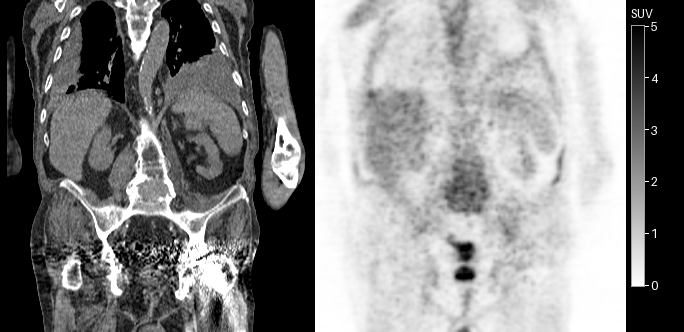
PET/CT with FDG, coronal view; left: CT; right: PET, darker meaning more uptake.
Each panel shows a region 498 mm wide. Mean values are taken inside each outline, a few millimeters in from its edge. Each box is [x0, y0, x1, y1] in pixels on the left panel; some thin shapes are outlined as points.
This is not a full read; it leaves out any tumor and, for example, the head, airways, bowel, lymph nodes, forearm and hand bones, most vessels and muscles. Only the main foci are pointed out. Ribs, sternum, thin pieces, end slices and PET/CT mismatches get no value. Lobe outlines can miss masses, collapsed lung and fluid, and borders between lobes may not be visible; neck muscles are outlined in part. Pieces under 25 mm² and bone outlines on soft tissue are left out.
The plane lies in the back part of the trunk.
| Structure | Location | Uptake |
|---|---|---|
| left adrenal | [173, 122, 175, 130] | - |
| left kidney | [187, 133, 222, 177] | mean SUV 1.4, below the liver |
| right kidney | [87, 124, 112, 170] | mean SUV 1.8, similar to the liver |
| liver | [49, 90, 111, 179] | mean SUV 2.1 |
| lower lobe of the left lung | [161, 2, 214, 74] | mean SUV 0.5, well below the liver |
| lower lobe of the right lung | [79, 19, 123, 100] and [67, 86, 73, 91] and [112, 30, 114, 37] | mean SUV 0.8, well below the liver |
| upper lobe of the left lung | [171, 0, 203, 16] | - |
| upper lobe of the right lung | [82, 4, 114, 40] | mean SUV 0.6, well below the liver |
| spleen | [171, 92, 241, 155] | mean SUV 1.5, below the liver |
| aorta | [138, 21, 169, 108] | mean SUV 1.5, below the liver |
| right gluteus maximus | [80, 306, 99, 323] | - |
| left gluteus medius | [216, 201, 248, 248] | mean SUV 0.8 |
| right gluteus medius | [49, 189, 85, 258] | mean SUV 0.7 |
| left gluteus minimus | [207, 212, 220, 245] | - |
| left iliopsoas muscle | outline 168,144 175,150 179,166 186,178 187,188 190,192 196,195 212,195 223,191 222,200 205,209 192,209 183,195 177,190 176,184 171,177 171,159 166,151 | mean SUV 1.0 |
| right psoas muscle | [109, 146, 133, 194] | mean SUV 1.2 |
| right iliacus muscle | [89, 191, 100, 202] | - |
| left pelvic bone | outline 235,184 242,186 247,202 239,198 234,202 226,203 206,219 201,239 204,244 209,244 213,248 205,253 205,256 208,257 208,265 197,274 193,282 187,287 187,295 180,299 176,297 176,291 179,286 179,274 176,268 181,262 182,255 190,241 190,236 181,227 190,212 203,212 215,206 223,200 226,193 | mean SUV 1.4 |
| right iliac bone and ischium | outline 65,178 69,178 77,186 79,186 80,188 83,189 85,193 85,196 90,203 95,204 96,206 102,206 103,204 108,204 106,209 109,215 112,218 114,218 115,228 113,228 111,232 109,232 105,236 104,243 107,244 108,247 114,253 114,256 116,257 118,262 121,264 120,271 118,272 118,275 116,276 115,279 115,284 120,289 121,292 117,293 116,295 112,292 112,289 110,288 110,279 107,277 108,274 110,273 110,263 107,260 105,260 104,256 102,256 106,252 105,244 102,241 101,238 99,237 98,233 96,232 96,225 94,218 91,212 87,209 86,206 83,203 80,202 80,199 77,198 74,193 71,192 69,188 63,187 62,185 60,185 60,182 62,180 64,180 | mean SUV 1.6 |
| sacrum | [107, 197, 189, 226] | mean SUV 2.5 |
| left femur | [211, 255, 236, 295] | mean SUV 0.5 |
| right femur | [62, 259, 81, 290] | mean SUV 0.5 |
| left humerus | [271, 118, 299, 168] | mean SUV 0.6 |
| right scapula | [55, 0, 65, 12] | mean SUV 1.6 |
| vertebrae (parts of 10 levels) | [129, 0, 133, 3] and [127, 0, 151, 18] and [127, 17, 151, 35] and [129, 34, 148, 46] and [131, 47, 142, 57] and [140, 120, 148, 127] and [133, 128, 158, 147] and [135, 144, 164, 162] and [129, 161, 170, 183] and [129, 182, 172, 198] | mean SUV 2.6 |
| right ribs | [116, 0, 123, 7] and [70, 6, 81, 20] and [61, 26, 69, 40] and [53, 47, 61, 61] and [45, 75, 51, 91] and [41, 109, 45, 121] and [44, 133, 48, 145] | - |
| left ribs | [156, 0, 158, 7] and [204, 4, 211, 12] and [212, 21, 219, 33] and [220, 43, 227, 55] and [232, 71, 241, 85] and [242, 101, 247, 113] and [243, 129, 246, 138] | - |
Further areas of uptake in the abdomen or pelvis: [142, 244, 156, 260] and [140, 266, 158, 278]; highest among them: peak above the display maximum of SUV 5.